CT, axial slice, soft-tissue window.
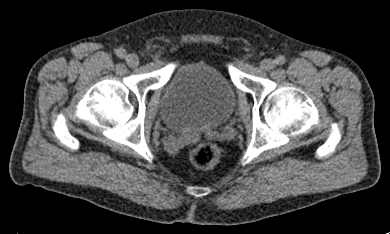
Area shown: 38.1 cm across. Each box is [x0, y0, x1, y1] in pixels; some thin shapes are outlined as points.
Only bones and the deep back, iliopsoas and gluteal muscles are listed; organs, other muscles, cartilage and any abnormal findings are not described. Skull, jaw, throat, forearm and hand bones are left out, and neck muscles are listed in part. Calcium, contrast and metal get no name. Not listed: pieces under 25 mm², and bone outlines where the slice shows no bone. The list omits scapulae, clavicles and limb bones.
Pelvic level.
| Structure | Location |
|---|---|
| left pelvic bone | outline 227,65 275,83 274,89 261,100 258,115 262,122 269,123 287,139 280,146 262,150 244,164 242,159 253,133 253,100 231,81 |
| right pelvic bone | outline 168,63 177,65 174,72 163,85 147,94 144,103 143,136 150,154 147,159 132,147 108,138 104,131 132,119 138,112 138,97 125,84 124,77 152,73 |
| coccyx or lowest sacrum | [187, 187, 209, 196] |
| left gluteus maximus | [222, 150, 362, 208] |
| right gluteus maximus | [26, 142, 175, 208] |
| right gluteus medius | [34, 101, 54, 137] |
| left iliopsoas muscle | [284, 59, 321, 87] |
| right iliopsoas muscle | [80, 51, 112, 70] |